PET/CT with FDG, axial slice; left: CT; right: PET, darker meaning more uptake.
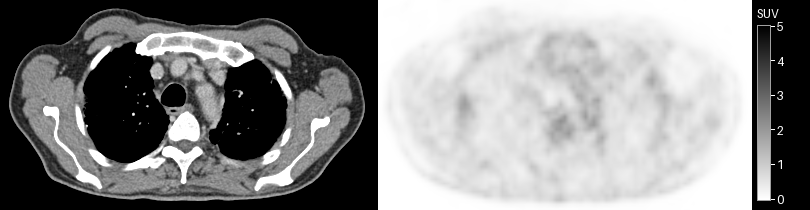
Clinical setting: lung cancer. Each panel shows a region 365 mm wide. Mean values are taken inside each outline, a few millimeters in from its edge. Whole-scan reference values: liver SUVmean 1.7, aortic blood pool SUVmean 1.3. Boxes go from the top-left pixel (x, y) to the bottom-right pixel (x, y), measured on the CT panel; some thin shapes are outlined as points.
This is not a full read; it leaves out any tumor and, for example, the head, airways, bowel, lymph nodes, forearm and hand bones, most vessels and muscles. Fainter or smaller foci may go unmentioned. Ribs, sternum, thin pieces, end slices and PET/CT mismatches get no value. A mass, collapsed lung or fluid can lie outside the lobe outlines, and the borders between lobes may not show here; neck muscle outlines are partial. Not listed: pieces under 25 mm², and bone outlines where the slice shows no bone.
Chest.
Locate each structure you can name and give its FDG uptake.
Outlined structures:
- Left upper lobe: (209, 61) to (285, 158); SUVmean 0.7, below the liver
- Right upper lobe: (85, 44) to (168, 161); SUVmean 0.6, well below the liver
- Aorta: (205, 102) to (214, 115)
- Left deep back muscles: (189, 159) to (221, 178); SUVmean 0.5
- Right deep back muscles: (151, 161) to (179, 181); SUVmean 0.7
- Left scapula: outline (324, 117) (328, 117) (328, 122) (314, 132) (311, 146) (292, 167) (292, 181) (287, 184) (266, 182) (256, 189) (259, 178) (281, 171) (307, 147) (311, 140) (312, 120); SUVmean 0.7
- Right scapula: outline (45, 106) (58, 109) (58, 138) (72, 152) (80, 166) (98, 178) (100, 187) (77, 177) (77, 166) (72, 156) (56, 140) (55, 120) (45, 114)
- Sternum: (162, 32) to (219, 59)
- Vertebrae (parts of two levels): (169, 113) to (199, 140) and (165, 147) to (174, 149) and outline (175, 148) (185, 154) (195, 148) (202, 151) (188, 164) (184, 183) (180, 165) (170, 155) (163, 155) (163, 150) and (151, 157) to (164, 167); SUVmean 1.5
- Right ribs: (91, 48) to (108, 69) and (77, 108) to (84, 133) and (91, 150) to (108, 166) and (129, 156) to (151, 168)
- Left ribs: (234, 51) to (253, 66) and (276, 73) to (290, 96) and (282, 130) to (288, 144) and (263, 151) to (278, 163)